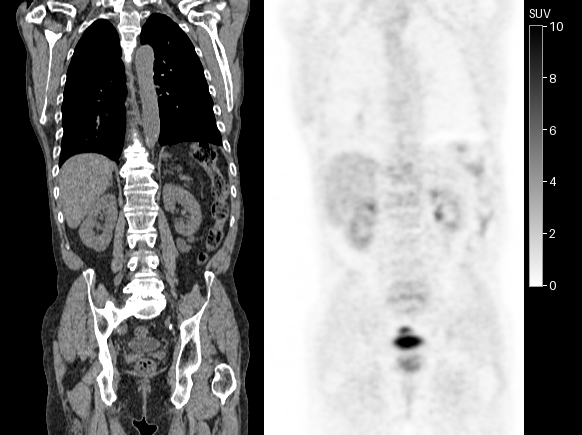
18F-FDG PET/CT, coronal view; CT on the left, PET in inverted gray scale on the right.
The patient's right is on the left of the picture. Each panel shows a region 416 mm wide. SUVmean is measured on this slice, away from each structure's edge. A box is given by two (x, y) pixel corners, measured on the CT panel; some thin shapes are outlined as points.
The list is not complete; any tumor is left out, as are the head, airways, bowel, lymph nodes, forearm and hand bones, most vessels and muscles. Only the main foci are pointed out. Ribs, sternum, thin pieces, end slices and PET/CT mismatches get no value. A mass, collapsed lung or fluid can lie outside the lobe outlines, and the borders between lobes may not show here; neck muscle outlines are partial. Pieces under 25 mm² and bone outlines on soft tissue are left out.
The plane lies in the back part of the trunk.
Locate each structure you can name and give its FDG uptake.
Structures:
- Left adrenal: (164, 169)-(170, 173)
- Right adrenal: (109, 180)-(112, 185)
- Left kidney: (162, 184)-(200, 239); mean SUV 2.3
- Right kidney: (79, 193)-(116, 250); mean SUV 2.7
- Liver: (58, 152)-(112, 228); mean SUV 2.0
- Lower lobe of the left lung: (154, 79)-(220, 145); mean SUV 0.4
- Lower lobe of the right lung: (59, 66)-(126, 164); mean SUV 0.7
- Upper lobe of the left lung: (140, 13)-(206, 83); mean SUV 0.5
- Upper lobe of the right lung: (65, 19)-(121, 85); mean SUV 0.6
- Stomach with its contents: (164, 154)-(168, 155)
- Aorta: (135, 45)-(160, 147); mean SUV 1.4
- Portal or splenic vein: (181, 176)-(189, 179)
- Right gluteus maximus: (54, 341)-(63, 374)
- Left gluteus medius: (209, 279)-(236, 363); mean SUV 1.1
- Right gluteus medius: (58, 276)-(84, 357); mean SUV 1.0
- Left gluteus minimus: (198, 313)-(215, 359); mean SUV 1.1
- Right gluteus minimus: (87, 319)-(92, 336)
- Left psoas muscle: (158, 210)-(175, 280); mean SUV 0.9
- Left iliopsoas muscle: (181, 287)-(203, 318); mean SUV 0.8
- Right psoas muscle: (113, 214)-(123, 276); mean SUV 0.9
- Right iliopsoas muscle: (95, 285)-(107, 303); mean SUV 0.8
- Left pelvic bone: outline (207, 270) (213, 276) (210, 295) (198, 322) (200, 363) (196, 370) (189, 375) (192, 383) (186, 402) (180, 408) (176, 408) (171, 397) (176, 387) (176, 360) (181, 350) (181, 322) (192, 317) (206, 301) (208, 287) (205, 272); mean SUV 1.1
- Right iliac bone and ischium: outline (87, 268) (92, 270) (91, 299) (99, 309) (102, 309) (107, 302) (107, 310) (112, 322) (112, 329) (105, 342) (112, 366) (111, 387) (116, 398) (109, 406) (101, 398) (97, 381) (97, 377) (103, 367) (99, 361) (99, 345) (95, 335) (94, 317) (87, 297) (87, 283) (82, 275) (82, 272); mean SUV 1.2
- Sacrum: (108, 298)-(164, 325); mean SUV 1.7
- Left clavicle: (179, 0)-(208, 14); mean SUV 0.8
- Right clavicle: (48, 0)-(75, 16); mean SUV 0.8
- Left femur: (212, 364)-(235, 404); mean SUV 0.5
- Left humerus: (215, 0)-(224, 10)
- Left scapula: outline (191, 7) (198, 13) (206, 7) (212, 7) (219, 17) (215, 24) (216, 35) (224, 51) (230, 75) (232, 86) (232, 106) (230, 110) (228, 110) (225, 84) (212, 39) (202, 25) (188, 20) (187, 13); mean SUV 0.9
- Right scapula: outline (45, 30) (51, 30) (54, 34) (60, 34) (51, 47) (46, 91) (49, 43) (45, 35) and (26, 6)-(44, 23) and (40, 94)-(45, 123) and (67, 21)-(70, 29); mean SUV 0.7
- Vertebrae (parts of 13 levels): (101, 0)-(123, 8) and (134, 0)-(151, 5) and (114, 9)-(139, 31) and (120, 30)-(138, 44) and (121, 45)-(133, 57) and (127, 58)-(130, 61) and (125, 141)-(143, 151) and (120, 152)-(152, 170) and (120, 169)-(155, 186) and (124, 189)-(157, 209) and (125, 212)-(156, 231) and (127, 234)-(156, 246) and (135, 255)-(158, 276) and (127, 257)-(136, 269) and (123, 277)-(163, 299); mean SUV 2.0
- Right ribs: (96, 2)-(100, 5) and (106, 13)-(111, 16) and (101, 15)-(104, 18) and (79, 21)-(91, 33) and (67, 49)-(72, 59) and (61, 75)-(65, 85) and (56, 94)-(62, 104) and (54, 112)-(60, 123) and (56, 127)-(62, 140) and (52, 146)-(59, 156) and (52, 165)-(57, 175) and (54, 187)-(57, 198) and (58, 212)-(62, 222)
- Left ribs: (153, 0)-(161, 3) and (140, 11)-(147, 16) and (178, 24)-(187, 31) and (195, 49)-(201, 55) and (204, 71)-(210, 80) and (209, 86)-(214, 96) and (213, 107)-(220, 115) and (217, 122)-(224, 132) and (223, 141)-(229, 151) and (230, 163)-(235, 175) and (231, 186)-(235, 196) and (230, 216)-(233, 226)
On PET there is increased uptake at (170, 193)-(172, 196) and (171, 212)-(177, 218), in or next to the left kidney (highest among them: SUV up to 5.9 here). Increased uptake in or close to the right kidney lies at (103, 204)-(109, 211); SUV up to 5.3 here.
There is also increased uptake at (129, 326)-(158, 350) and (137, 360)-(152, 370) (brightest of these: peak above the display maximum of SUV 10).